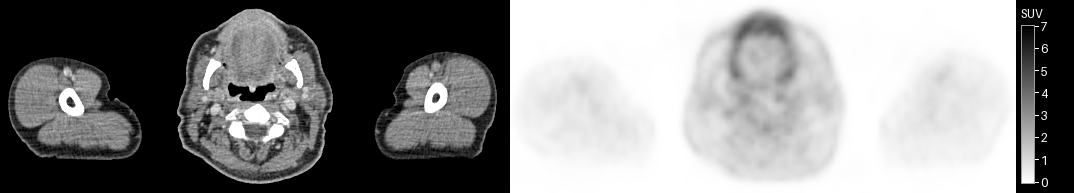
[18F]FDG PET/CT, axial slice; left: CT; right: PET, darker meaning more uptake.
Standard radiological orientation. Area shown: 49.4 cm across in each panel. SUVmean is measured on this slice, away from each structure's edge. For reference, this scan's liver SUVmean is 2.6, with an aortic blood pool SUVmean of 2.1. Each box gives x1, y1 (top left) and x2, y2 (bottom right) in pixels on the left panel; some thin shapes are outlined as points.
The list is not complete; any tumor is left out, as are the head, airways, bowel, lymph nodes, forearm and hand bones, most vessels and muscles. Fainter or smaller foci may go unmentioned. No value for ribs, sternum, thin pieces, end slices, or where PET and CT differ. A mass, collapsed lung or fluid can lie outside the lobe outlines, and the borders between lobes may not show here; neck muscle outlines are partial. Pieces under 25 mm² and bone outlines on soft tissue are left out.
Level of the upper cervical spine.
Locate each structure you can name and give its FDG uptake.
[{"structure": "left humerus", "location": "x1=424 y1=83 x2=446 y2=112", "uptake": "SUVmean about 0.7"}, {"structure": "right humerus", "location": "x1=59 y1=88 x2=83 y2=116", "uptake": "SUVmean about 0.7"}, {"structure": "cervical vertebrae (parts of two levels)", "location": "x1=244 y1=104 x2=269 y2=121 and x1=227 y1=110 x2=238 y2=118 and x1=273 y1=112 x2=288 y2=123 and x1=230 y1=122 x2=243 y2=137 and x1=272 y1=126 x2=283 y2=134 and x1=264 y1=129 x2=278 y2=141", "uptake": "SUVmean about 1.7"}]
A focus of increased uptake lies at the level of the upper neck, over 4 cm in front of the spine, near the midline, at x1=225 y1=18 x2=275 y2=41; peak SUV 4.6 in this picture. A focus of increased uptake lies at the level of the upper neck, right of the midline, in front of the spine, at x1=224 y1=70 x2=228 y2=76; peak SUV 3.8 in this picture. Focal uptake at the level of the upper neck, left of the midline, in front of the spine, at x1=275 y1=70 x2=280 y2=76: peak SUV 3.7 in this picture.